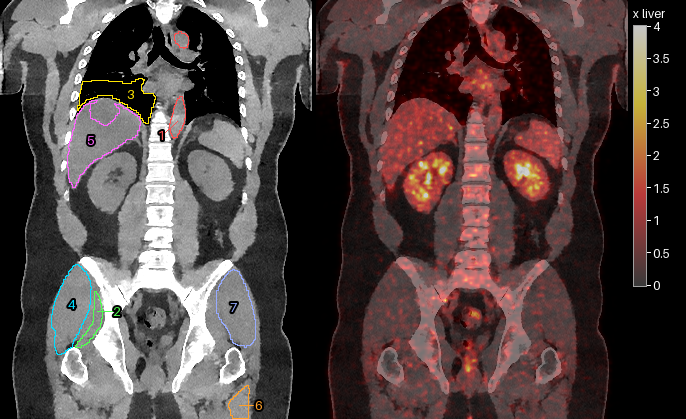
FDG PET/CT, coronal view; CT on the left, PET fused with CT on the right.
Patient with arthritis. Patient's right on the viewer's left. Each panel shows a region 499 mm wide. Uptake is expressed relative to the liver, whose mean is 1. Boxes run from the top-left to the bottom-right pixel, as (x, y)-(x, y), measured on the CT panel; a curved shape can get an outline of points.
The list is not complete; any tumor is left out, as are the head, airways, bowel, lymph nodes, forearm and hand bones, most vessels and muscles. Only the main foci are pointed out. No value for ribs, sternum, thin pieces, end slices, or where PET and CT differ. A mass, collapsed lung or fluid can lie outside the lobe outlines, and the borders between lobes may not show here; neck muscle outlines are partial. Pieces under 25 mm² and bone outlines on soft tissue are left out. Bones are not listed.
The plane lies in the back part of the trunk.
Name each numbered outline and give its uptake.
1: aorta, mean uptake 0.8 times the liver's
2: right gluteus minimus, mean uptake 0.3 times the liver's
3: right lower lobe, mean uptake 0.3 times the liver's
4: right gluteus medius, mean uptake 0.3 times the liver's
5: liver, here 1.0 times the whole liver's mean
6: left gluteus maximus, mean uptake 0.3 times the liver's
7: left gluteus medius, mean uptake 0.3 times the liver's
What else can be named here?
Right adrenal gland: (133, 136)-(140, 144)
Left kidney: (187, 149)-(233, 200); mean uptake 1.8 times the liver's
Right kidney: (87, 151)-(135, 210); mean uptake 1.9 times the liver's
Left lower lobe: (184, 80)-(239, 123); mean uptake 0.3 times the liver's
Right middle lobe: (83, 63)-(134, 82); mean uptake 0.3 times the liver's
Left upper lobe: (177, 8)-(237, 87); mean uptake 0.3 times the liver's
Right upper lobe: (90, 6)-(151, 65); mean uptake 0.2 times the liver's
Spleen: (198, 119)-(243, 167); mean uptake 1.1 times the liver's
Left atrium: (155, 75)-(175, 88)
Pulmonary artery: (179, 49)-(191, 60) and (133, 64)-(152, 72); mean uptake 0.9 times the liver's
Right gluteus maximus: (57, 390)-(74, 418) and (49, 329)-(54, 338); mean uptake 0.2 times the liver's
Left gluteus minimus: (210, 309)-(228, 347); mean uptake 0.3 times the liver's
Left psoas: (174, 173)-(215, 284); mean uptake 0.3 times the liver's
Right psoas: (118, 166)-(144, 263); mean uptake 0.2 times the liver's
Right iliopsoas: (96, 259)-(123, 283); mean uptake 0.2 times the liver's
On PET there is increased uptake at (197, 160)-(226, 195), in or next to the left kidney (peak over 4 x liver, where the scale ends). On PET there is increased uptake at (96, 185)-(113, 200), (107, 171)-(115, 188) and (116, 159)-(132, 175), in or next to the right kidney (highest among them: peak over 4 x liver, where the scale ends).
There is also increased uptake at (154, 311)-(162, 317) and (149, 364)-(153, 370) (highest among them: peak uptake 3.2 times the liver's mean), outside the named organs.